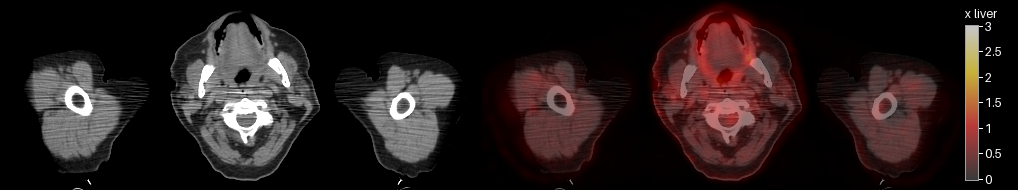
18F-FDG PET/CT, axial slice; left: CT; right: fused PET/CT.
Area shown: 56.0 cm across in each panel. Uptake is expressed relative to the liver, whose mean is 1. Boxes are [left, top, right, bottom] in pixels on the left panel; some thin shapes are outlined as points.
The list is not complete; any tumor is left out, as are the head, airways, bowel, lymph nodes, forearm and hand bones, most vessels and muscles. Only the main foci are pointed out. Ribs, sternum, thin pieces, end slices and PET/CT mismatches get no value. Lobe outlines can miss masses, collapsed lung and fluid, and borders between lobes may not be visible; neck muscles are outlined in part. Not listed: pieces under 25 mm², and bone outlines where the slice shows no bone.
Level of the upper cervical spine.
Left humerus, [390, 92, 415, 118], mean uptake 0.4 times the liver's. Right humerus [64, 85, 91, 114]: mean uptake 0.2 times the liver's. Cervical vertebra [222, 99, 271, 142]: mean uptake 0.7 times the liver's.